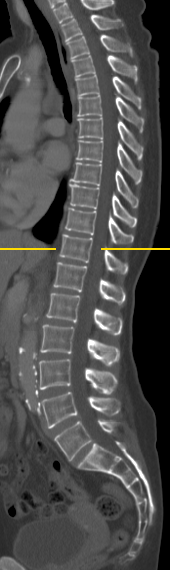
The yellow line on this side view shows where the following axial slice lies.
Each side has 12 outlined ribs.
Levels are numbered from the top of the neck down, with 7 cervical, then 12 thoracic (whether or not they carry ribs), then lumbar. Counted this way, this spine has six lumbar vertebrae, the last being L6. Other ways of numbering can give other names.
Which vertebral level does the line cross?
Level: T12.
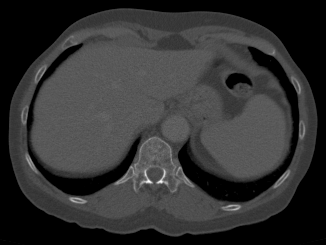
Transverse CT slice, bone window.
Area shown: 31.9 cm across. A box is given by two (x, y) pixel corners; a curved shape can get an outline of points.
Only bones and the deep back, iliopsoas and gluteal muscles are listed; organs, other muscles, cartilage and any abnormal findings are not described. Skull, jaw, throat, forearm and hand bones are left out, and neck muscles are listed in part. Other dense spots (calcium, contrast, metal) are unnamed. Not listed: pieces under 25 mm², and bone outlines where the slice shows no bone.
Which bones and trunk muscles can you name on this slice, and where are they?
Anatomy:
T12: (133, 137)-(180, 192)
Left rib 8: (292, 76)-(300, 93)
Left rib 9: (299, 120)-(304, 138)
Left rib 10: (273, 169)-(289, 187)
Left rib 11: (222, 205)-(240, 210)
Left rib 12: (175, 167)-(194, 187)
Right rib 7: (62, 36)-(77, 47)
Right rib 8: (34, 65)-(46, 82)
Right rib 9: (21, 105)-(27, 122)
Right rib 10: (25, 153)-(37, 172)
Right rib 11: (68, 197)-(86, 202)
Right rib 12: (115, 166)-(134, 184)
Left paraspinal muscles: (159, 190)-(214, 218)
Right paraspinal muscles: (93, 186)-(149, 215)